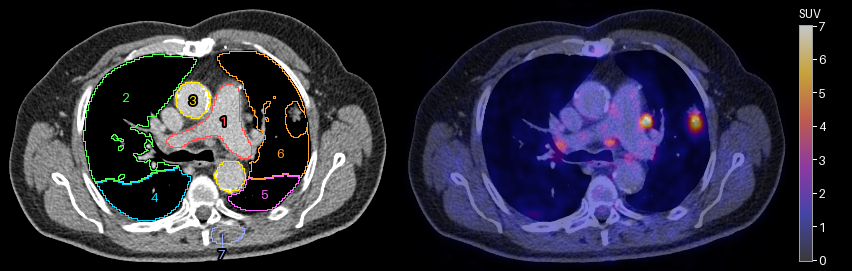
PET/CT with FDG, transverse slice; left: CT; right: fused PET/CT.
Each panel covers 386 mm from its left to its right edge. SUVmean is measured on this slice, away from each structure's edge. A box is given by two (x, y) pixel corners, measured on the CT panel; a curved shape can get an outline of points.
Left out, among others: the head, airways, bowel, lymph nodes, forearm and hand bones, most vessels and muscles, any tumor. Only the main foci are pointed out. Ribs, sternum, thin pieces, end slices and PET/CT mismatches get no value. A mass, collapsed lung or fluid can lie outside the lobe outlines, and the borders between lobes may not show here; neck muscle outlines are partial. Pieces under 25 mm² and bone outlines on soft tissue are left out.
Thoracic level.
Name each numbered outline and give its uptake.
1: pulmonary artery, SUVmean about 1.4
2: right upper lobe, SUVmean about 0.6
3: aorta, SUVmean about 1.3
4: right lower lobe, SUVmean about 1.0
5: left lower lobe, SUVmean about 0.8
6: left upper lobe, SUVmean about 0.7
7: left deep back muscles, SUVmean about 0.9
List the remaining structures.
Right deep back muscles: (165, 228)-(199, 246); SUVmean about 0.9
Left scapula: outline (337, 153) (344, 156) (343, 163) (329, 175) (320, 199) (305, 213) (301, 225) (297, 226) (302, 213) (317, 199) (323, 180) (332, 167) (334, 156)
Right scapula: outline (54, 173) (61, 174) (67, 180) (77, 207) (88, 218) (98, 222) (102, 228) (101, 231) (94, 222) (77, 211) (72, 204) (67, 188) (52, 178)
Sternum: (182, 38)-(212, 56)
Vertebrae (parts of two levels): (191, 176)-(218, 198) and outline (191, 201) (202, 202) (193, 211) (198, 219) (198, 224) (188, 224) (168, 232) (166, 228) (172, 222) (179, 221) (188, 215) and (208, 210)-(219, 223) and (202, 230)-(208, 244)
Right ribs: (125, 53)-(131, 61) and (77, 88)-(90, 132) and (85, 176)-(110, 213) and outline (184, 200) (187, 204) (186, 213) (165, 227) (156, 230) (129, 230) (125, 227) (167, 218) (180, 210)
Left ribs: (262, 50)-(308, 106) and (302, 153)-(315, 190) and (218, 201)-(245, 219) and (268, 207)-(287, 218)
A focus of increased uptake lies in the chest, left of the midline, next to the pulmonary artery and the left upper lobe, at (241, 113)-(254, 128); peak over SUV 7, where the scale ends. There is a focus of increased uptake in the left lung field, in or next to the left upper lobe (peak over SUV 7, where the scale ends), at (289, 112)-(303, 132). There is a focus of increased uptake in the chest, right of the midline, next to the pulmonary artery (peak SUV 4.1 in this picture), at (157, 140)-(165, 149).